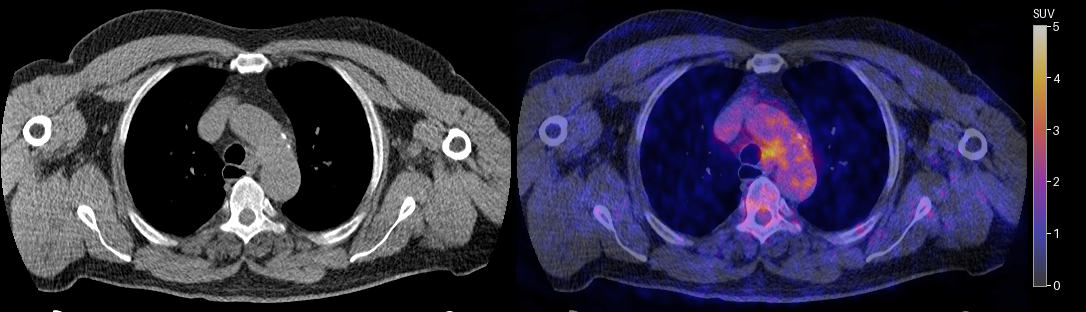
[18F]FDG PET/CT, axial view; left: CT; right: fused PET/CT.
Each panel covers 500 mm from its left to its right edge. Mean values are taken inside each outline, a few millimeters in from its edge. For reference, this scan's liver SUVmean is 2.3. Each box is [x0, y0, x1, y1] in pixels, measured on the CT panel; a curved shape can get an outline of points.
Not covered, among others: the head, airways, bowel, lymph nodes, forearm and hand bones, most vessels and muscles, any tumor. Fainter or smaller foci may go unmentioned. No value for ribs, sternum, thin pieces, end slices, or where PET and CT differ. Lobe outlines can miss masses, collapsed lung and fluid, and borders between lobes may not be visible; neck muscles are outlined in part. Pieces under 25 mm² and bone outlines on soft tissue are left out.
The slice passes through the chest.
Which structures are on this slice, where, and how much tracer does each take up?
On this slice:
- Lower lobe of the left lung: [283, 211, 327, 228]
- Upper lobe of the left lung: [268, 63, 371, 225]; mean SUV 0.5, well below the liver
- Upper lobe of the right lung: [124, 67, 225, 234]; mean SUV 0.6, well below the liver
- Aorta: [231, 104, 300, 200]; mean SUV 2.1, similar to the liver
- Left paraspinal muscles: [251, 232, 291, 260]; mean SUV 0.6
- Right paraspinal muscles: [203, 234, 240, 264]; mean SUV 0.8
- Left humerus: [442, 128, 470, 158]; mean SUV 0.6
- Right humerus: [23, 115, 51, 145]; mean SUV 0.8
- Left scapula: outline 407,196 414,200 413,210 400,220 373,250 351,260 355,254 370,250 385,236 398,218
- Right scapula: outline 80,204 86,204 91,208 96,225 106,244 127,255 129,259 124,259 109,249 101,241 98,233 81,219 78,214; mean SUV 1.2
- Sternum: [232, 54, 267, 72]
- Vertebra: [220, 178, 283, 242]; mean SUV 1.7
- Right ribs: outline 167,69 137,103 123,145 120,142 121,126 135,95 158,72 and [223, 203, 227, 211] and outline 131,212 158,234 174,242 160,244 144,236 132,220
- Left ribs: outline 341,72 345,72 370,101 379,128 382,160 373,190 371,128 360,98 and [264, 200, 275, 215] and outline 357,217 360,217 360,220 356,227 334,242 324,244 315,242 309,237 311,235 319,237 321,234 342,228
Focal uptake in the chest, near the midline, next to the aorta, at [245, 148, 256, 159]: SUV up to 4.1 here.